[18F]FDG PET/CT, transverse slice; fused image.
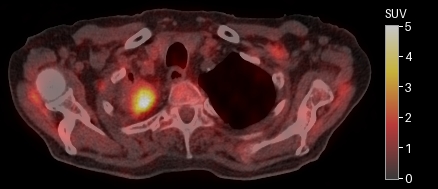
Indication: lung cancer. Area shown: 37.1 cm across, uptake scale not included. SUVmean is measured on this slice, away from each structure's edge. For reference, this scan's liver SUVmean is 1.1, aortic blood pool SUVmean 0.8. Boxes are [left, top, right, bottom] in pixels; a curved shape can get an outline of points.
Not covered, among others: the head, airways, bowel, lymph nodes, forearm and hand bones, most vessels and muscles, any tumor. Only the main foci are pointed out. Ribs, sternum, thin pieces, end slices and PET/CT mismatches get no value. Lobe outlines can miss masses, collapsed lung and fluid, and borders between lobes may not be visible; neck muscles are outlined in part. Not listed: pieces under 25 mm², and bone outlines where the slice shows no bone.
Lower neck and top of the chest.
Outlined structures:
Upper lobe of the left lung: [199, 55, 272, 126]; mean SUV 0.3, well below the liver
Left lobe of the thyroid: [177, 33, 200, 53]; mean SUV 0.7, below the liver
Right lobe of the thyroid: [154, 34, 176, 59]; mean SUV 0.9, below the liver
Left paraspinal muscles: [192, 128, 222, 151]; mean SUV 0.7
Right paraspinal muscles: [155, 128, 182, 151]; mean SUV 0.6
Left clavicle: [217, 26, 239, 42]
Right clavicle: [124, 28, 151, 49]
Left humerus: [316, 79, 326, 84]
Right humerus: [35, 67, 69, 103]; mean SUV 0.4
Left scapula: outline 314,81 327,85 332,99 315,111 314,125 306,137 307,151 296,153 300,145 296,135 275,141 272,146 257,148 260,143 276,137 294,119 298,105; mean SUV 0.9
Right scapula: outline 70,88 74,98 89,113 89,121 96,129 80,121 75,123 70,133 75,153 66,150 58,134 63,115 45,104 57,100; mean SUV 0.8
Vertebrae (parts of two levels): [169, 79, 202, 104] and outline 195,105 202,105 203,114 214,124 196,126 192,130 188,136 191,157 187,157 186,139 177,126 164,127 160,131 153,131 153,128 172,108 177,108 180,120 189,124 195,115; mean SUV 1.4
Right ribs: [112, 68, 125, 83] and [104, 102, 112, 114] and [123, 113, 160, 132]
Left ribs: [239, 53, 258, 64] and [272, 73, 283, 87] and [204, 101, 215, 114] and [275, 101, 283, 115] and [244, 135, 257, 138]
A focus of increased uptake lies in the lower neck or upper chest, right of the midline, at [133, 88, 154, 113]; peak above the display maximum of SUV 5.